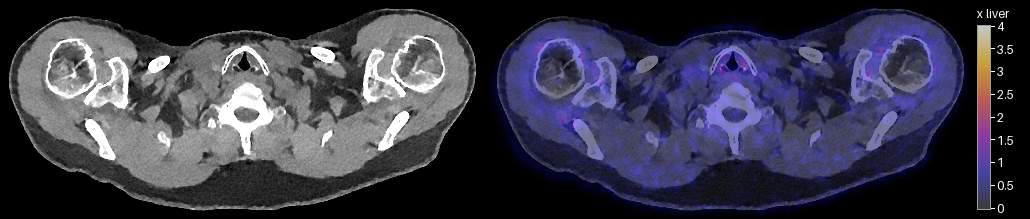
PET/CT with FDG, axial view; left: CT; right: fused PET/CT.
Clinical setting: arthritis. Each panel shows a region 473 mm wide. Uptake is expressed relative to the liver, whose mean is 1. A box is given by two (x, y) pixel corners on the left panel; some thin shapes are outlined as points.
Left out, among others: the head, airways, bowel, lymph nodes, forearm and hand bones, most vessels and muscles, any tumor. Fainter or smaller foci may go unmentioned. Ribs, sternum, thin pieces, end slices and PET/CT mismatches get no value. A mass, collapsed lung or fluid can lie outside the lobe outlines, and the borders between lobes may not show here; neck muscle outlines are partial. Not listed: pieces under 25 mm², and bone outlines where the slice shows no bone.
Lower neck.
Right thyroid lobe at (213, 63)-(220, 73). The left deep back muscles (part) are at (254, 127)-(282, 156), mean uptake 0.4 times the liver's. Right deep back muscles (part) (211, 127)-(237, 157): mean uptake 0.4 times the liver's. The left clavicle is at (307, 45)-(332, 61). Right clavicle: (150, 54)-(172, 72). Left humerus (391, 36)-(444, 91): mean uptake 0.2 times the liver's. Right humerus, (46, 39)-(97, 98), mean uptake 0.3 times the liver's. Left scapula, (364, 49)-(407, 104) and outline (402, 111) (407, 114) (406, 121) (393, 134) (389, 147) (383, 151) (376, 151) (388, 123) (394, 114) and (324, 132)-(335, 142), mean uptake 0.5 times the liver's. Right scapula, (81, 56)-(126, 110) and (87, 119)-(117, 162), mean uptake 0.5 times the liver's. The vertebrae (parts of three levels) are at (238, 85)-(258, 93) and outline (235, 94) (244, 99) (260, 96) (268, 106) (281, 108) (283, 113) (273, 115) (269, 124) (255, 128) (249, 141) (242, 142) (235, 128) (222, 124) (219, 118) (222, 109) (212, 107) (229, 102) and (207, 116)-(221, 130), mean uptake 0.6 times the liver's.